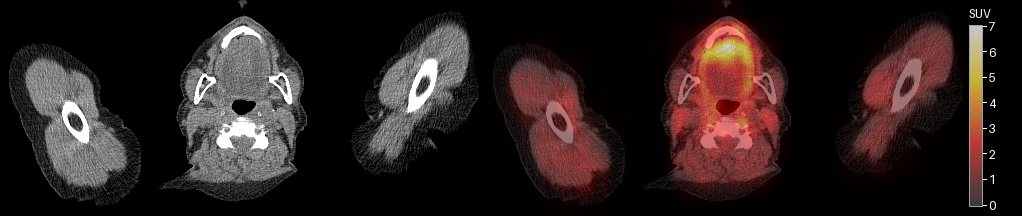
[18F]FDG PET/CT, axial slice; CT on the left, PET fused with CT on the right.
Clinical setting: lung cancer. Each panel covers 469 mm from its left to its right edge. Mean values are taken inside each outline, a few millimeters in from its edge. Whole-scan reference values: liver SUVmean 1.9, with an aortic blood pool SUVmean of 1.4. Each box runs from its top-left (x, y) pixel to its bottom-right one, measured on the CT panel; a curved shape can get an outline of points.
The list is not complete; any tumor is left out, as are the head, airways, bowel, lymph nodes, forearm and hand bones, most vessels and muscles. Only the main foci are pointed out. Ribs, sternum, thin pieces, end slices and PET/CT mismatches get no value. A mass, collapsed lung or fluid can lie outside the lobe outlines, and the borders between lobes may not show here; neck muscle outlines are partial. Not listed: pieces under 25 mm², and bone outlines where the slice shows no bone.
Level of the middle cervical spine.
On this slice:
- Left humerus: (407, 59) to (436, 113); SUVmean 0.8
- Right humerus: (63, 102) to (89, 144); SUVmean 1.0
- Cervical vertebra: (217, 123) to (267, 148)
An area of increased uptake lies at the level of the middle of the neck, near the midline, in front of the spine, covering (213, 23) to (271, 129); peak above SUV 7, the top of the scale. A focus of increased uptake lies at the level of the middle of the neck, left of the midline, next to the spine, at (251, 108) to (265, 128); peak SUV 3.8 in this picture. At the edge of a vertebra, degenerative change or muscle can take up FDG; infection, inflammation or a tumor can look the same.